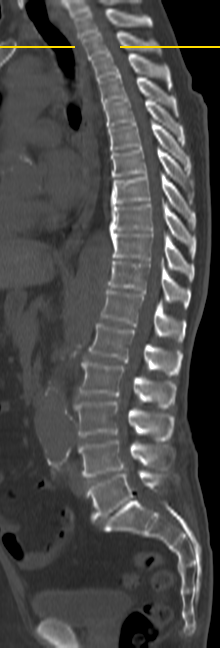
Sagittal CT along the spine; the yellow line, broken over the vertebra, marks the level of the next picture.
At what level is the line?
The line runs through the body of T2.
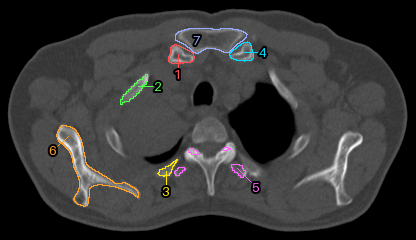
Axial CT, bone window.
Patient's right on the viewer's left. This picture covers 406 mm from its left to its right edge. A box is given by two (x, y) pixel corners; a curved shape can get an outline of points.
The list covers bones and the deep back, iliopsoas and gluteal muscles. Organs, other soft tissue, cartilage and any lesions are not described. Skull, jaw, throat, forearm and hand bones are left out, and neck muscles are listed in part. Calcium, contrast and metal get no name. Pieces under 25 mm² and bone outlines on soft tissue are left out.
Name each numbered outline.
1: right clavicle
2: right rib 1
3: right rib 3
4: left clavicle
5: T3
6: right scapula
7: sternum
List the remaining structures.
T2: outline (228, 150) (233, 151) (233, 158) (217, 165) (213, 174) (213, 193) (209, 195) (204, 171) (196, 161) (188, 160) (186, 155) (200, 153) (204, 158) (211, 158) (218, 151) and (192, 118)-(227, 143)
Left rib 1: (270, 71)-(296, 108)
Left rib 2: (288, 136)-(309, 158)
Left rib 3: (240, 156)-(261, 175)
Right rib 2: (106, 129)-(124, 155)
Left scapula: outline (345, 131) (359, 133) (362, 142) (347, 159) (344, 189) (350, 201) (338, 205) (334, 189) (327, 182) (317, 180) (298, 184) (331, 161)
Left paraspinal muscles: (217, 168)-(246, 193)
Right paraspinal muscles: (174, 166)-(204, 193)